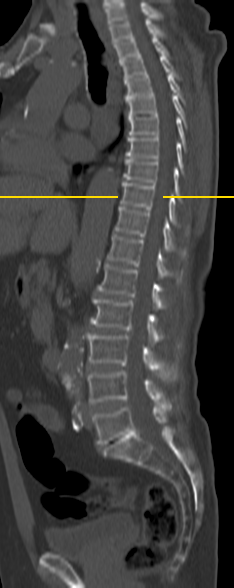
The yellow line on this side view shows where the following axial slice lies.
The line crosses the T10 vertebral body.
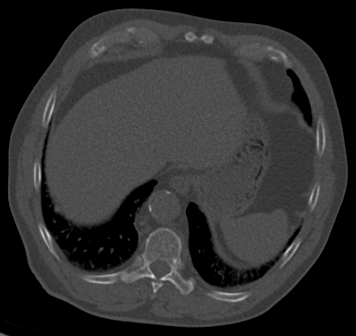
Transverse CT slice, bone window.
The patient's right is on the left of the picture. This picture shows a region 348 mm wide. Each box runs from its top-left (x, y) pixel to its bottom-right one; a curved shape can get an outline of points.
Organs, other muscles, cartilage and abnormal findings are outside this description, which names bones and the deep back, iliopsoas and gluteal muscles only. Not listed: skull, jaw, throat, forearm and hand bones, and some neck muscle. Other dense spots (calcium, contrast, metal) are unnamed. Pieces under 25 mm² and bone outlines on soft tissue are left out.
Part of T9: (152, 282) to (162, 291). T10 at outline (160, 228) (170, 229) (179, 237) (181, 250) (176, 271) (190, 286) (188, 293) (178, 290) (170, 279) (162, 279) (171, 271) (164, 259) (155, 259) (148, 265) (154, 278) (142, 276) (125, 281) (142, 267) (146, 239). The left rib 7 is at (316, 120) to (324, 156). Left rib 8 at (308, 184) to (319, 208). The left rib 9 is at (281, 239) to (299, 264). Left rib 10 at (205, 291) to (250, 301) and (188, 279) to (194, 288). The right rib 6 is at (91, 45) to (98, 56). The right rib 7 is at (43, 93) to (55, 129). Right rib 8 at (34, 163) to (40, 190). Right rib 9: (39, 223) to (58, 259). The right rib 10 is at outline (138, 257) (141, 260) (140, 264) (121, 280) (103, 283) (83, 277) (85, 275) (102, 276) (129, 270). Left paraspinal muscles: (158, 285) to (214, 315). Right paraspinal muscles at (94, 282) to (148, 304).